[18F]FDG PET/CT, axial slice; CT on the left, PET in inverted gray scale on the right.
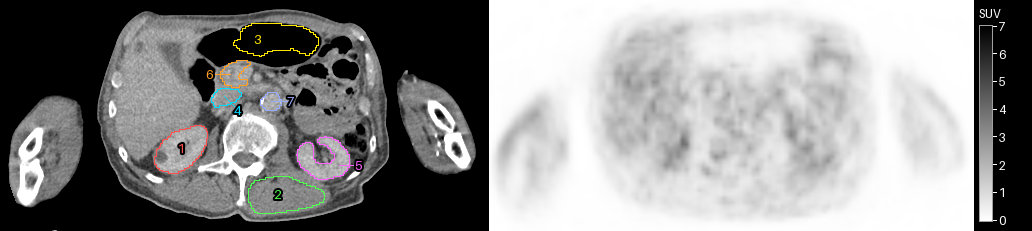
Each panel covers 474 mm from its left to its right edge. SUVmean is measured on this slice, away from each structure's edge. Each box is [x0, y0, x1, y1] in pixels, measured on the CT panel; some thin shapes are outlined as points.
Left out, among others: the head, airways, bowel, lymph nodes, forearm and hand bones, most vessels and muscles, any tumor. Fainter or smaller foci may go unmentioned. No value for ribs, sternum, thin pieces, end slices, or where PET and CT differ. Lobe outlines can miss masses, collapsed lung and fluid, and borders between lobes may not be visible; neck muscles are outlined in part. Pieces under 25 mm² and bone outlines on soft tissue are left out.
Abdominal level.
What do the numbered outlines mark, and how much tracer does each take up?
1: right kidney, SUVmean about 2.2, above the liver
2: left deep back muscles, SUVmean about 1.0
3: stomach, SUVmean about 0.3, well below the liver
4: inferior vena cava, SUVmean about 1.4, below the liver
5: left kidney, SUVmean about 2.0, similar to the liver
6: pancreas, SUVmean about 1.4, below the liver
7: aorta, SUVmean about 1.8, similar to the liver
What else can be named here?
Gallbladder: [160, 43, 187, 79]; SUVmean about 1.6, below the liver
Liver: [116, 28, 201, 159]; SUVmean about 1.9
Portal and splenic vein: [239, 69, 247, 78]
Right deep back muscles: [167, 176, 236, 208]; SUVmean about 0.7
Left psoas: [276, 136, 289, 164]
Right psoas: [207, 129, 216, 159]
Vertebra: outline 236,114 258,117 269,123 276,134 275,145 264,155 239,150 230,156 242,169 254,163 261,165 256,175 250,173 244,179 241,205 237,204 239,174 233,168 229,173 199,170 199,166 224,158 224,131; SUVmean about 1.6
Right ribs: [110, 102, 115, 116] and [119, 148, 126, 161] and [147, 174, 161, 181]
Left ribs: [370, 136, 375, 150] and [348, 171, 360, 178]